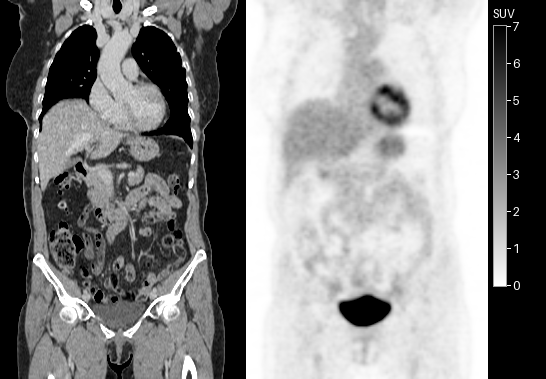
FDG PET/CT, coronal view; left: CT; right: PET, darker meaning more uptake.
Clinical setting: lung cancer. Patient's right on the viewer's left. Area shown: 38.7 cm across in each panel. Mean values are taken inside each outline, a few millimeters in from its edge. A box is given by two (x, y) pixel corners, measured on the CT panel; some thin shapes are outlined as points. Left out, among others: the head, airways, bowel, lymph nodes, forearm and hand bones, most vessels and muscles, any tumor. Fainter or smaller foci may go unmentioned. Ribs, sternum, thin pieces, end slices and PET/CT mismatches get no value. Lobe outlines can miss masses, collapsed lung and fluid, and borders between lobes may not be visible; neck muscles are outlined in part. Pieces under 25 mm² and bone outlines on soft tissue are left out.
The plane lies in the middle of the trunk.
| Structure | Location | Uptake |
|---|---|---|
| urinary bladder | (93, 300)-(143, 325) | peak above SUV 7, the top of the scale |
| gallbladder | (66, 159)-(76, 168) | - |
| liver | (37, 99)-(125, 188) | SUVmean 2.5 |
| left lower lobe | outline (180, 103) (186, 103) (190, 138) (192, 139) (190, 147) (181, 136) (176, 134) (144, 134) (161, 129) (168, 121) (172, 109) | SUVmean 0.4, well below the liver |
| right lower lobe | outline (45, 86) (61, 86) (62, 88) (75, 90) (85, 96) (87, 100) (79, 97) (59, 98) (42, 114) (40, 123) (39, 116) (43, 110) | SUVmean 0.5, well below the liver |
| right middle lobe | (46, 69)-(95, 97) | SUVmean 0.5, well below the liver |
| left upper lobe | (132, 26)-(187, 110) | SUVmean 0.5, well below the liver |
| right upper lobe | (49, 26)-(98, 74) | SUVmean 0.5, well below the liver |
| pancreas | (87, 167)-(110, 204) and (127, 167)-(143, 185) | SUVmean 1.8, below the liver |
| stomach | (127, 137)-(158, 160) | SUVmean 3.1, above the liver |
| left thyroid lobe | (118, 0)-(131, 20) | SUVmean 1.9, below the liver |
| right thyroid lobe | (101, 0)-(117, 20) | SUVmean 1.9, below the liver |
| myocardium | outline (138, 83) (154, 84) (164, 98) (164, 117) (160, 125) (153, 130) (135, 130) (130, 128) (127, 123) (123, 103) (128, 103) (131, 107) (134, 121) (138, 126) (143, 126) (144, 128) (152, 126) (157, 121) (161, 110) (160, 101) (152, 89) (148, 87) (135, 89) (132, 87) (133, 84) | SUVmean 3.4, above the liver |
| right atrium | (88, 79)-(117, 121) | SUVmean 1.9, below the liver |
| left ventricle | (124, 88)-(160, 127) | SUVmean 4.2, above the liver |
| right ventricle | (110, 103)-(129, 128) | SUVmean 2.2, similar to the liver |
| aorta | (98, 34)-(131, 97) | SUVmean 2.1, below the liver |
| left external iliac artery | (152, 287)-(156, 292) | - |
| right external iliac artery | (83, 289)-(86, 292) | - |
| left external iliac or femoral vein | (149, 291)-(156, 299) | - |
| right iliac or femoral vein | (82, 293)-(89, 301) | - |
| portal and splenic vein | (99, 169)-(111, 181) and (85, 146)-(89, 151) and (127, 171)-(134, 175) | SUVmean 1.9, below the liver |
| pulmonary artery | (121, 58)-(137, 78) | SUVmean 2.4, similar to the liver |
| left gluteus medius | (196, 268)-(209, 301) | SUVmean 0.8 |
| left gluteus minimus | (185, 266)-(199, 307) | SUVmean 0.8 |
| right gluteus minimus | (38, 270)-(51, 301) | SUVmean 0.9 |
| left iliopsoas | outline (188, 261) (190, 261) (190, 264) (170, 290) (165, 294) (159, 294) (157, 288) (159, 283) and (171, 315)-(185, 340) | SUVmean 0.9 |
| right iliopsoas | (52, 268)-(80, 297) and (53, 323)-(68, 340) | SUVmean 1.0 |
| left hip bone | outline (198, 250) (203, 250) (204, 251) (205, 253) (205, 258) (203, 258) (202, 260) (200, 260) (199, 262) (197, 263) (197, 264) (193, 266) (193, 269) (192, 271) (190, 272) (190, 277) (189, 277) (188, 279) (185, 281) (181, 289) (181, 294) (180, 294) (178, 296) (178, 299) (177, 299) (176, 301) (168, 301) (167, 303) (165, 304) (164, 306) (164, 309) (163, 309) (161, 311) (160, 314) (159, 314) (158, 316) (155, 316) (154, 318) (153, 318) (152, 316) (149, 316) (148, 314) (146, 314) (145, 316) (143, 316) (139, 324) (137, 326) (136, 329) (135, 329) (134, 331) (132, 332) (131, 334) (131, 337) (127, 337) (126, 335) (123, 335) (123, 332) (124, 332) (125, 330) (127, 330) (128, 328) (130, 327) (130, 326) (132, 326) (133, 325) (136, 325) (137, 324) (137, 321) (138, 321) (139, 319) (141, 319) (142, 318) (144, 314) (144, 311) (146, 311) (148, 309) (149, 306) (151, 305) (151, 302) (152, 302) (153, 300) (155, 299) (155, 298) (157, 298) (158, 296) (164, 296) (165, 295) (169, 295) (170, 294) (173, 287) (175, 286) (177, 282) (177, 280) (179, 279) (180, 276) (181, 276) (182, 274) (183, 274) (184, 272) (186, 271) (187, 268) (189, 267) (189, 266) (191, 264) (191, 261) (192, 261) (194, 258) (194, 255) (196, 254) (196, 251) | SUVmean 1.1 |
| right ilium and acetabulum | outline (36, 253) (42, 255) (45, 264) (59, 281) (66, 294) (71, 298) (82, 300) (94, 316) (81, 320) (76, 310) (61, 303) (53, 283) (46, 279) (43, 270) (35, 264) (33, 259) | SUVmean 1.0 |
| right pubic bone | (100, 323)-(114, 337) | - |
| left clavicle | (143, 6)-(155, 16) | - |
| right clavicle | (80, 0)-(90, 10) | - |
| left femur | (182, 355)-(196, 378) and (162, 304)-(178, 320) | SUVmean 0.7 |
| right femur | (60, 306)-(76, 324) and (47, 373)-(53, 378) | SUVmean 0.7 |
| right ribs | (79, 19)-(91, 25) and (65, 30)-(70, 37) and (55, 43)-(60, 52) and (47, 60)-(52, 67) and (41, 79)-(46, 85) and (38, 96)-(42, 102) and (36, 109)-(40, 117) and (34, 129)-(38, 138) and (34, 154)-(37, 162) and (35, 176)-(38, 181) | - |
| left ribs | (143, 19)-(155, 25) and (167, 34)-(173, 40) and (177, 49)-(182, 55) and (183, 62)-(188, 70) and (186, 77)-(190, 85) and (188, 92)-(192, 100) and (188, 109)-(193, 119) and (191, 129)-(195, 140) and (191, 154)-(193, 164) and (189, 178)-(192, 187) | - |